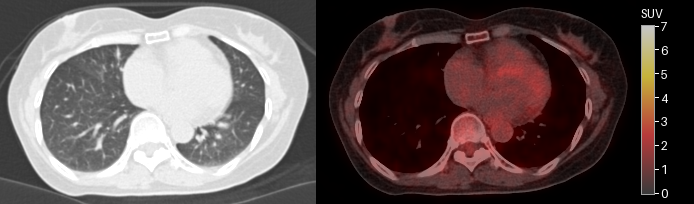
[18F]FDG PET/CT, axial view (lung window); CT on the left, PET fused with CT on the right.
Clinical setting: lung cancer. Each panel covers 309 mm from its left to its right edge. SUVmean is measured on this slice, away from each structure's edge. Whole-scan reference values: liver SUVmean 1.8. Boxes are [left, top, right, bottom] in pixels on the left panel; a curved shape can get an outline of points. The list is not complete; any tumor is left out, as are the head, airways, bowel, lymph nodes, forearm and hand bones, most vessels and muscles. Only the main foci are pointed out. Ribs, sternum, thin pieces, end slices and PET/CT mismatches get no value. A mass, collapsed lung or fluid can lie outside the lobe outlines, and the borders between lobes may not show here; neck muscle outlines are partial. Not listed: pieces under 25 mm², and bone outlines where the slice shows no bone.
Chest.
Structures:
Lower lobe of the left lung: [179, 101, 263, 166]; mean SUV 0.6, well below the liver
Lower lobe of the right lung: [39, 65, 139, 172]; mean SUV 0.5, well below the liver
Middle lobe of the right lung: [58, 44, 139, 87]; mean SUV 0.5, well below the liver
Upper lobe of the left lung: [209, 36, 265, 104]; mean SUV 0.4, well below the liver
Heart muscle: outline 203,61 222,65 231,79 231,94 214,114 204,114 203,110 220,97 223,89 220,76 214,71 200,74 181,71 186,65; mean SUV 1.8, similar to the liver
Left atrium: [155, 90, 200, 117]; mean SUV 1.1, below the liver
Right atrium: [123, 55, 165, 103]; mean SUV 1.2, below the liver
Left ventricle: [173, 72, 222, 109]; mean SUV 1.5, below the liver
Right ventricle: [155, 39, 211, 72]; mean SUV 1.1, below the liver
Aorta: [170, 121, 192, 141]; mean SUV 1.5, below the liver
Left paraspinal muscles: [156, 164, 197, 183]; mean SUV 0.8
Right paraspinal muscles: [116, 164, 148, 184]; mean SUV 0.8
Sternum: [145, 31, 168, 43]
Vertebrae (parts of two levels): [130, 114, 164, 146] and [154, 149, 167, 154] and [134, 152, 143, 156] and [134, 154, 169, 169]; mean SUV 1.7
Right ribs: [78, 39, 97, 51] and [44, 62, 57, 78] and [35, 92, 42, 107] and [36, 121, 42, 144] and [101, 141, 133, 175] and [50, 158, 75, 178]
Left ribs: [223, 39, 249, 54] and [260, 68, 269, 83] and [266, 99, 271, 118] and [250, 127, 262, 151] and outline 168,139 171,146 185,160 202,171 190,171 180,166 166,146 and [213, 159, 237, 174]